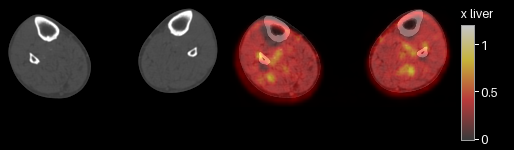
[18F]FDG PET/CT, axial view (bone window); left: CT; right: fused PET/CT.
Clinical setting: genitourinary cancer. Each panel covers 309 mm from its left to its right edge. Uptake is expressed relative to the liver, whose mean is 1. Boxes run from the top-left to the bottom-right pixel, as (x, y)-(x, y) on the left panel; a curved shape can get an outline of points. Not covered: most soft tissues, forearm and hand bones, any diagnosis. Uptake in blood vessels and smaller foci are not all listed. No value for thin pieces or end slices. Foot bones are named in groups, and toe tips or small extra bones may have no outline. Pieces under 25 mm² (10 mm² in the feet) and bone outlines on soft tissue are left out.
The slice passes through the lower legs.
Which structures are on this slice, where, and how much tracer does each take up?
Outlined structures:
Left fibula: (187, 47)-(197, 57)
Right fibula: (29, 53)-(39, 64)
Left tibia: (168, 10)-(192, 36); mean uptake 0.2 times the liver's
Right tibia: (34, 16)-(59, 42); mean uptake 0.2 times the liver's